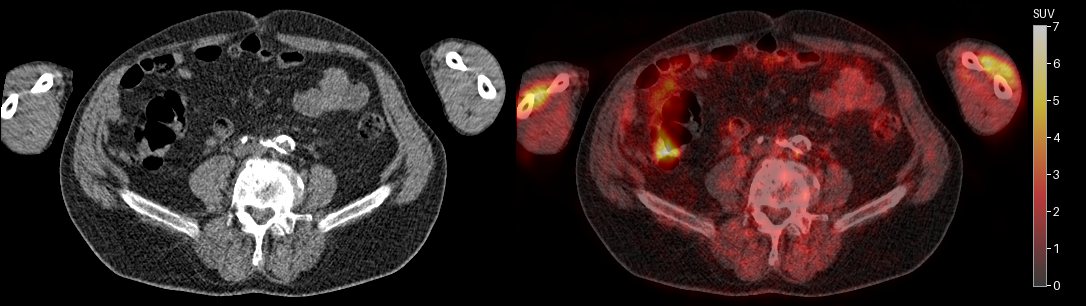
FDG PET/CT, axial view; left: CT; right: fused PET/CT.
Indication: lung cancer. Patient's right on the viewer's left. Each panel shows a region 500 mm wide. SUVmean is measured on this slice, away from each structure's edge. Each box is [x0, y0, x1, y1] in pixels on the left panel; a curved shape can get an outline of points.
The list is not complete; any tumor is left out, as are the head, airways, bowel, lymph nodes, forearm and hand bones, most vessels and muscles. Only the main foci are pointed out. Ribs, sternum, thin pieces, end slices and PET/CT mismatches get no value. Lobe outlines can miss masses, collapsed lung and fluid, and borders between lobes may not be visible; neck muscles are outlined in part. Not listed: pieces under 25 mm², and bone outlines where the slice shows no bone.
Lower abdomen, at the iliac crests.
The aorta is at [283, 141, 290, 149]. Right common iliac artery: [251, 137, 277, 149] and [238, 136, 248, 143]. The right common iliac vein is at [234, 145, 250, 156]. Left deep back muscles [268, 230, 322, 278]: SUVmean 1.6. Right deep back muscles [200, 224, 253, 277]: SUVmean 1.4. Right gluteus medius at [137, 216, 177, 235]. The left psoas is at [306, 165, 334, 207], SUVmean 1.1. Right psoas, [192, 156, 231, 206], SUVmean 1.3. The left ilium is at outline 388,184 390,192 377,206 323,232 318,229 321,219 328,214 336,213, SUVmean 1.0. Right ilium outline 123,188 196,225 197,235 191,237 170,224 138,212 120,195: SUVmean 1.1. Vertebrae (parts of two levels) [232, 161, 311, 264] and [272, 225, 282, 233]: SUVmean 1.5.
Focal uptake in or next to an elbow, forearm or hand, at [464, 56, 496, 80]: peak SUV 5.9 in this picture. Focal uptake in or next to an elbow, forearm or hand, at [6, 86, 32, 107]: peak SUV 5.8 in this picture.
There is increased uptake outside the named organs at [140, 134, 161, 158] (peak SUV 6.9 in this picture).